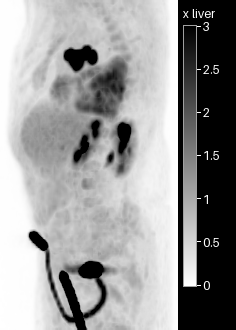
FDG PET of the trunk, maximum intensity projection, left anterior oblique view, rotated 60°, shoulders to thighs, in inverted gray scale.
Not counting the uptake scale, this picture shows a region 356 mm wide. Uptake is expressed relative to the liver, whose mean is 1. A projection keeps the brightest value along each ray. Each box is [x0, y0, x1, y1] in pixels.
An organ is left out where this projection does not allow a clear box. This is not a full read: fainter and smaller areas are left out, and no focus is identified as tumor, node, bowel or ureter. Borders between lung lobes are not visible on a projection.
From top to bottom:
Liver: [14, 104, 93, 175]; projected value about 1.2 x the liver's mean
Right kidney: [68, 109, 111, 170]; peak above 3 times the liver's mean, the top of the scale
Left kidney: [101, 117, 135, 180]; peak above 3 times the liver's mean, the top of the scale
Urinary bladder: [67, 259, 107, 300]; peak above 3 times the liver's mean, the top of the scale
There is a focus of increased uptake in the region below the hip bones, right of the midline (peak above 3 times the liver's mean, the top of the scale), at [83, 298, 106, 320]. Increased uptake in the chest, right of the midline covers [73, 57, 128, 115] (peak uptake 2.8 times the liver's mean).
There is also increased uptake at [28, 232, 74, 323] on this projection (peak above 3 times the liver's mean, the top of the scale).